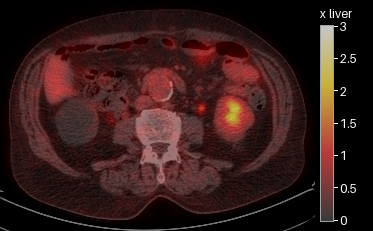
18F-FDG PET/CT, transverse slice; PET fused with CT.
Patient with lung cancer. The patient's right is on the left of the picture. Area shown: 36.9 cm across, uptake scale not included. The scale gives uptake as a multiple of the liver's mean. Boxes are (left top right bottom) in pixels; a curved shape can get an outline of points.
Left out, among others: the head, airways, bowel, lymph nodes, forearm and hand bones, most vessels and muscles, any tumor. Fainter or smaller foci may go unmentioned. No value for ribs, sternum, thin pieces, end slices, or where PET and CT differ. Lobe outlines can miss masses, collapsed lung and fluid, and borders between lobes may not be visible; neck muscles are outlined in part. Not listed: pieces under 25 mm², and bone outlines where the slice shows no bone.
The slice passes through the abdomen.
Left kidney (214 96 254 142): mean uptake 1.2 times the liver's. Right kidney at (61 113 96 142). Liver (43 54 73 103): mean uptake on this slice 0.9 times the whole liver's mean. Aorta (148 77 172 101): mean uptake 0.7 times the liver's. Inferior vena cava: (134 95 151 110). Left deep back muscles, (167 159 216 193), mean uptake 0.3 times the liver's. Right deep back muscles (103 164 154 194): mean uptake 0.3 times the liver's. The left psoas is at (182 116 201 144), mean uptake 0.3 times the liver's. The right psoas is at (114 118 133 148), mean uptake 0.3 times the liver's. Vertebrae (parts of two levels): (136 109 180 163) and outline 168,152 172,155 173,159 162,163 161,169 164,178 162,182 159,182 157,179 159,168 154,163 148,161 148,158 151,153 154,153 156,158 161,161 164,154.
On PET there is increased uptake at (228 105 238 119), in or next to the left kidney (peak uptake 2.3 times the liver's mean).